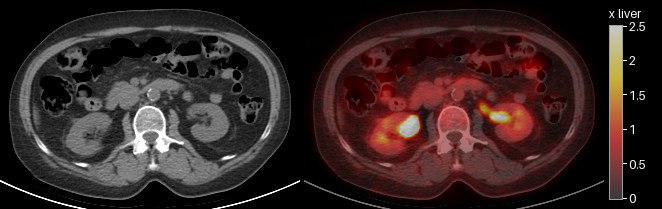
[18F]FDG PET/CT, axial view; CT on the left, PET fused with CT on the right.
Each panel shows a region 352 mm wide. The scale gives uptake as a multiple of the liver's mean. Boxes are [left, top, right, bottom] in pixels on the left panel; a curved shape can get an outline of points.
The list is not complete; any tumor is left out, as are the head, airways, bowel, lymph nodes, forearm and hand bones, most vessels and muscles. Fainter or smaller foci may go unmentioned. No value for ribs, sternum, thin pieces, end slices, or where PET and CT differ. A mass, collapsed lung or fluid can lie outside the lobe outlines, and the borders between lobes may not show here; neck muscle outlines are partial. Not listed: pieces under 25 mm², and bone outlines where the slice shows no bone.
Abdominal level.
On this slice:
- Left kidney: [190, 103, 228, 141]; mean uptake 0.9 times the liver's
- Right kidney: [65, 112, 110, 155]; mean uptake 1.0 times the liver's
- Liver: [33, 108, 37, 121]
- Pancreas: [111, 81, 135, 96]
- Aorta: [147, 88, 159, 100]
- Inferior vena cava: [119, 94, 139, 107]
- Left deep back muscles: [159, 146, 213, 182]; mean uptake 0.3 times the liver's
- Right deep back muscles: [91, 153, 146, 184]; mean uptake 0.3 times the liver's
- Left psoas: [169, 111, 177, 134]
- Right psoas: [123, 117, 131, 138]
- Vertebrae (parts of two levels): outline 146,106 154,107 162,113 165,135 182,143 170,142 167,150 164,150 157,141 159,134 149,130 141,135 144,142 137,153 133,152 131,144 125,145 136,138 134,118 137,111 and [156, 144, 161, 151] and [141, 145, 146, 151] and [150, 162, 155, 168]; mean uptake 0.7 times the liver's
- Right ribs: [35, 137, 48, 153] and [76, 163, 87, 166]
- Left ribs: [261, 125, 270, 139] and [222, 156, 233, 160]
On PET there is increased uptake at [187, 113, 202, 120], in or next to the left kidney (peak over 2.5 x liver, where the scale ends). On PET there is increased uptake at [95, 116, 114, 136], in or next to the right kidney (peak over 2.5 x liver, where the scale ends).